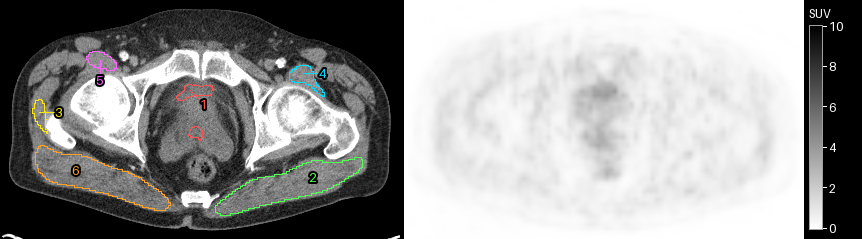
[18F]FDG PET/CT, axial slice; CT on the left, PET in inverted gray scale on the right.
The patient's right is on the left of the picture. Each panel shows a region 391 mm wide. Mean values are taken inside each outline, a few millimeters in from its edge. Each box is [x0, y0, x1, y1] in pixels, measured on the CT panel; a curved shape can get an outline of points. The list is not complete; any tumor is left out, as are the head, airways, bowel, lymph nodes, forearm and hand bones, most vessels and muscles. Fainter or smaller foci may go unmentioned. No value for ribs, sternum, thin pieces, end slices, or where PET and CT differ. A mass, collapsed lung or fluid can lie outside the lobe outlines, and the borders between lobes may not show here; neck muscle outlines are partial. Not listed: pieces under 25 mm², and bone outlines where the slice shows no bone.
Pelvic level.
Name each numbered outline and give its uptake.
1: bladder, SUV up to 4.0 here
2: left gluteus maximus, mean SUV 0.8
3: right gluteus medius
4: left iliopsoas muscle, mean SUV 0.8
5: right iliopsoas muscle, mean SUV 0.9
6: right gluteus maximus, mean SUV 0.8
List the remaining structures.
Left femoral artery: [277, 57, 285, 67]
Right femoral artery: [118, 51, 127, 59]
Left femoral vein: [263, 59, 274, 70]
Right femoral vein: [129, 56, 138, 65]
Left acetabulum, ischium and pubis: outline 208,51 227,52 231,61 251,79 271,89 262,102 262,113 268,112 270,118 290,134 288,144 260,156 253,168 246,161 255,138 252,86 247,79 229,85 219,79 202,78 203,54; mean SUV 1.0
Right pelvic bone: outline 177,49 198,54 198,76 185,75 160,82 145,92 138,120 141,159 127,148 97,135 98,126 114,122 128,109 130,112 134,108 134,92 129,90 123,77 136,76 162,65; mean SUV 1.0
Sacrum: [182, 191, 214, 207]; mean SUV 0.5
Left femur: [267, 85, 359, 158]; mean SUV 0.6
Right femur: [68, 75, 130, 128] and [44, 113, 74, 148]; mean SUV 0.6